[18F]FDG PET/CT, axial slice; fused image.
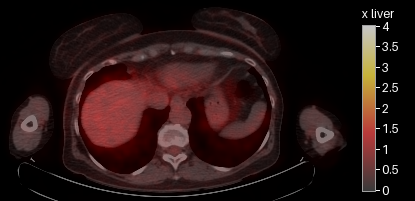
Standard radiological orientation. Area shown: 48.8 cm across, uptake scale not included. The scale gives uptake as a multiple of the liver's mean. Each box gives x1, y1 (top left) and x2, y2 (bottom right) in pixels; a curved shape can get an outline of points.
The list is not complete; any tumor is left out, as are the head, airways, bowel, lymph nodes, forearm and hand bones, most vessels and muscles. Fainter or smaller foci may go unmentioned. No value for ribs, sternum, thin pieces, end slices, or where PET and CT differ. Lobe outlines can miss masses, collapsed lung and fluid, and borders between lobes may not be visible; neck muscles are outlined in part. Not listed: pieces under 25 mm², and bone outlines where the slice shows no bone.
Level of the lung bases and upper abdomen.
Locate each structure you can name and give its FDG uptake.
[{"structure": "liver", "location": "x1=81 y1=82 x2=144 y2=146", "uptake": "here 1.0 times the whole liver's mean"}, {"structure": "left lower lobe", "location": "outline 250,70 255,71 261,77 269,102 267,129 260,145 251,155 233,166 219,166 201,159 190,144 188,131 193,113 187,103 191,99 200,97 203,100 201,105 208,127 223,139 240,140 253,135 265,121 268,99 258,78", "uptake": "mean uptake 0.3 times the liver's"}, {"structure": "right lower lobe", "location": "outline 166,107 169,107 169,111 156,130 155,147 151,158 130,172 114,171 100,163 87,148 80,132 80,125 92,145 98,148 116,149 128,144 136,137 145,111 149,108 162,111 and x1=81 y1=92 x2=85 y2=102", "uptake": "mean uptake 0.4 times the liver's"}, {"structure": "right middle lobe", "location": "x1=84 y1=65 x2=128 y2=92"}, {"structure": "spleen", "location": "x1=222 y1=102 x2=265 y2=136", "uptake": "mean uptake 0.4 times the liver's"}, {"structure": "stomach", "location": "x1=206 y1=91 x2=228 y2=127", "uptake": "mean uptake 0.7 times the liver's"}, {"structure": "right ventricle", "location": "x1=160 y1=63 x2=209 y2=86", "uptake": "mean uptake 0.5 times the liver's"}, {"structure": "aorta", "location": "x1=170 y1=105 x2=190 y2=124", "uptake": "mean uptake 0.6 times the liver's"}, {"structure": "inferior vena cava", "location": "x1=148 y1=93 x2=167 y2=109", "uptake": "mean uptake 0.7 times the liver's"}, {"structure": "left deep back muscles", "location": "x1=180 y1=162 x2=215 y2=179", "uptake": "mean uptake 0.2 times the liver's"}, {"structure": "right deep back muscles", "location": "x1=137 y1=164 x2=171 y2=182", "uptake": "mean uptake 0.3 times the liver's"}, {"structure": "left humerus", "location": "x1=316 y1=127 x2=332 y2=142", "uptake": "mean uptake 0.1 times the liver's"}, {"structure": "right humerus", "location": "x1=21 y1=115 x2=37 y2=131", "uptake": "mean uptake 0.2 times the liver's"}, {"structure": "vertebra", "location": "x1=158 y1=125 x2=187 y2=146 and x1=163 y1=154 x2=186 y2=169"}, {"structure": "right ribs", "location": "x1=102 y1=60 x2=113 y2=65 and x1=84 y1=71 x2=92 y2=79 and x1=76 y1=93 x2=80 y2=102 and x1=75 y1=121 x2=78 y2=133 and x1=90 y1=155 x2=103 y2=169 and x1=132 y1=167 x2=145 y2=174"}, {"structure": "left ribs", "location": "x1=245 y1=59 x2=254 y2=65 and x1=262 y1=76 x2=267 y2=85 and x1=270 y1=97 x2=274 y2=106 and x1=259 y1=132 x2=269 y2=149 and x1=214 y1=167 x2=230 y2=170"}]